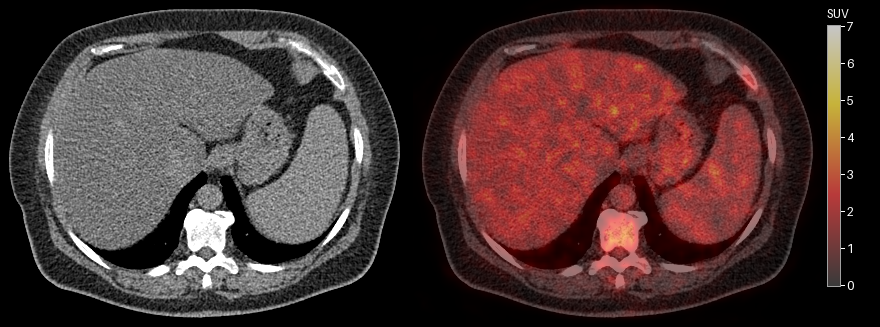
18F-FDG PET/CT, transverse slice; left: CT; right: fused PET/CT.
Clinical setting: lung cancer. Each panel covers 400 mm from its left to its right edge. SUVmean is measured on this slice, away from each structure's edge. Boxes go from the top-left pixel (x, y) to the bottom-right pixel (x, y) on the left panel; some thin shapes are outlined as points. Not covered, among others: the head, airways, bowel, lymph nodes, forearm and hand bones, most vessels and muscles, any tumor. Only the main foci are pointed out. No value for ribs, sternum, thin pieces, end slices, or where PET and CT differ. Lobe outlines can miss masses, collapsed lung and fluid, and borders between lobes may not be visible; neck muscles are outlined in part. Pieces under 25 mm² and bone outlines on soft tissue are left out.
Lower chest and upper abdomen.
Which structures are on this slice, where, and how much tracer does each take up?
Liver, (55, 48) to (273, 247), SUVmean 2.1. The left lower lobe is at outline (224, 176) (234, 183) (246, 216) (266, 239) (299, 245) (330, 229) (303, 255) (277, 262) (250, 258) (238, 247) (232, 235) (235, 217) (224, 196) (221, 184), SUVmean 0.7, well below the liver. The right lower lobe is at outline (201, 173) (205, 174) (205, 181) (188, 200) (176, 247) (163, 261) (139, 269) (118, 266) (93, 249) (125, 250) (151, 236) (169, 215) (184, 186), SUVmean 0.7, well below the liver. Spleen (247, 105) to (348, 241): SUVmean 1.8, similar to the liver. Stomach, (234, 105) to (291, 184), SUVmean 2.1, similar to the liver. Aorta, (197, 183) to (222, 209), SUVmean 1.8, similar to the liver. Inferior vena cava at (180, 157) to (194, 170). Left deep back muscles, (212, 270) to (268, 292), SUVmean 0.7. Right deep back muscles (141, 270) to (200, 293): SUVmean 0.8. The vertebrae (parts of two levels) are at (177, 214) to (237, 273) and (203, 274) to (209, 286), SUVmean 2.8. Right ribs at (46, 134) to (52, 185) and (72, 234) to (109, 269) and (150, 265) to (169, 275). The left ribs are at (323, 65) to (343, 90) and (355, 131) to (362, 162) and (321, 210) to (346, 246) and (249, 263) to (279, 270).